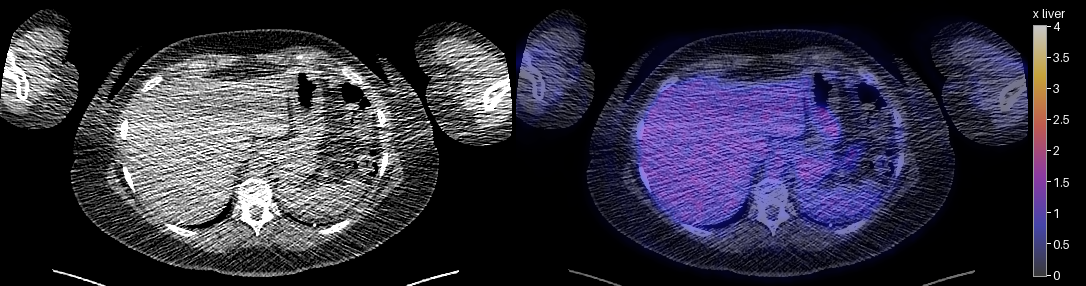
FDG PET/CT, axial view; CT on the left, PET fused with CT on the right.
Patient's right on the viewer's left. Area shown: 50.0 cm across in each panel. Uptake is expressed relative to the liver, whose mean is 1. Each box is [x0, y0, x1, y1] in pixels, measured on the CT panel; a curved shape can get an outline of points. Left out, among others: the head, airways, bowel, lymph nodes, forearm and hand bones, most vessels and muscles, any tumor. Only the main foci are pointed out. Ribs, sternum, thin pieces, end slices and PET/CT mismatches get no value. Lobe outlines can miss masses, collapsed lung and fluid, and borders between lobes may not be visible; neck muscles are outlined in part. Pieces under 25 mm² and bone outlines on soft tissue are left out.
Abdomen.
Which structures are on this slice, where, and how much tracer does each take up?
| Structure | Location | Uptake |
|---|---|---|
| liver | [127, 69, 300, 223] | here 1.1 times the whole liver's mean |
| right lower lobe | [192, 202, 231, 227] | - |
| spleen | [278, 178, 364, 218] | mean uptake 0.8 times the liver's |
| stomach | [265, 70, 324, 184] | mean uptake 0.8 times the liver's |
| aorta | [249, 156, 268, 173] | mean uptake 1.0 times the liver's |
| inferior vena cava | [229, 144, 247, 161] | mean uptake 1.0 times the liver's |
| left deep back muscles | [261, 222, 308, 247] | mean uptake 0.3 times the liver's |
| right deep back muscles | [204, 224, 253, 249] | mean uptake 0.3 times the liver's |
| left humerus | [482, 78, 509, 111] | mean uptake 0.2 times the liver's |
| right humerus | [4, 52, 29, 100] | mean uptake 0.4 times the liver's |
| vertebrae (parts of two levels) | [238, 179, 270, 216] and [241, 216, 273, 235] | mean uptake 0.7 times the liver's |
| right ribs | [143, 77, 159, 90] and [121, 122, 126, 138] and [123, 167, 134, 190] and [235, 206, 239, 214] and [169, 225, 196, 235] | - |
| left ribs | [346, 74, 360, 82] and [378, 110, 384, 126] and [380, 153, 387, 175] and [271, 204, 278, 214] and [320, 220, 348, 233] | - |